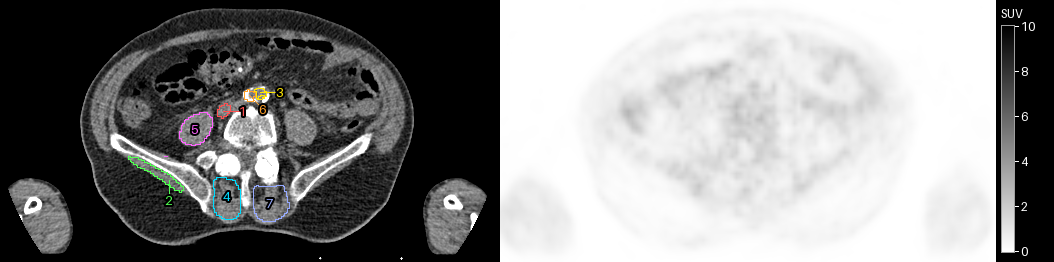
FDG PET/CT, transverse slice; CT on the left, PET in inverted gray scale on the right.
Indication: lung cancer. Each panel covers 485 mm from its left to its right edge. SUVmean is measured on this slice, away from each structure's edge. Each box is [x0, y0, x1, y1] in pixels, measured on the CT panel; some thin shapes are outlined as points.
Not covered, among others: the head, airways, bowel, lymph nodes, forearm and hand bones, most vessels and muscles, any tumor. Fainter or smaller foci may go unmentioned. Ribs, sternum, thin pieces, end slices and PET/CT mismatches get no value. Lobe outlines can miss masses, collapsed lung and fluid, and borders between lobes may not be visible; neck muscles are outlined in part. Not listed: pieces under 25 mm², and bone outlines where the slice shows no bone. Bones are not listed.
Level of the iliac crests.
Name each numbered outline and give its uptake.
1: right common iliac vein
2: right gluteus medius, SUVmean 0.6
3: aorta
4: right deep back muscles, SUVmean 0.8
5: right psoas, SUVmean 0.8
6: right common iliac artery
7: left deep back muscles, SUVmean 0.7
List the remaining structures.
Left psoas: [285, 109, 315, 145]; SUVmean 0.7